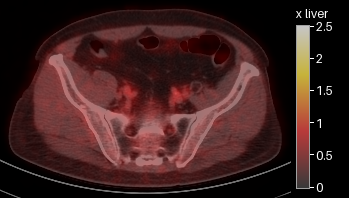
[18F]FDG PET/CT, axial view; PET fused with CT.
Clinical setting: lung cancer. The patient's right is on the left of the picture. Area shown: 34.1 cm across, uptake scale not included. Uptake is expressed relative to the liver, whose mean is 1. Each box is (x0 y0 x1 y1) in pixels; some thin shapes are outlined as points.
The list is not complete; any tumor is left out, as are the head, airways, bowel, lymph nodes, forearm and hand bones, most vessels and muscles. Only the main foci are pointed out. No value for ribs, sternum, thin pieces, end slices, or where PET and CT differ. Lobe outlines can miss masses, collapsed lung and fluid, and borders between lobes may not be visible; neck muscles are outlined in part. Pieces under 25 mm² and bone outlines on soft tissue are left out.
Pelvic level.
On this slice:
Left iliac artery: (182 90 187 96)
Right iliac artery: (115 92 121 98)
Left iliac vein: (172 92 182 103)
Right iliac vein: (124 88 130 96)
Left deep back muscles: (159 164 171 171)
Right deep back muscles: (125 163 142 171)
Left gluteus maximus: (189 144 241 169); mean uptake 0.3 times the liver's
Right gluteus maximus: (46 137 107 167); mean uptake 0.3 times the liver's
Left gluteus medius: (202 84 263 148); mean uptake 0.3 times the liver's
Right gluteus medius: (35 75 93 143); mean uptake 0.4 times the liver's
Left gluteus minimus: (222 91 247 116)
Right gluteus minimus: outline 49,69 54,71 64,95 78,111 79,116 64,107 56,98 48,78
Left iliopsoas: (188 68 239 108); mean uptake 0.3 times the liver's
Right iliopsoas: (69 63 116 105); mean uptake 0.4 times the liver's
Left ilium: outline 242,63 253,66 258,74 247,81 236,103 213,120 193,156 183,166 178,167 176,163 196,120 195,115 219,103 232,91 238,81; mean uptake 0.4 times the liver's
Right ilium: outline 58,54 62,56 77,90 105,111 103,117 117,154 115,163 105,156 83,113 66,96 59,74 49,62 52,56; mean uptake 0.4 times the liver's
Sacrum: (105 112 194 165); mean uptake 0.4 times the liver's